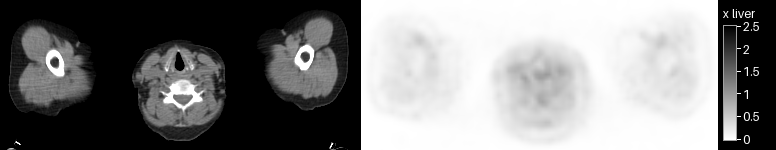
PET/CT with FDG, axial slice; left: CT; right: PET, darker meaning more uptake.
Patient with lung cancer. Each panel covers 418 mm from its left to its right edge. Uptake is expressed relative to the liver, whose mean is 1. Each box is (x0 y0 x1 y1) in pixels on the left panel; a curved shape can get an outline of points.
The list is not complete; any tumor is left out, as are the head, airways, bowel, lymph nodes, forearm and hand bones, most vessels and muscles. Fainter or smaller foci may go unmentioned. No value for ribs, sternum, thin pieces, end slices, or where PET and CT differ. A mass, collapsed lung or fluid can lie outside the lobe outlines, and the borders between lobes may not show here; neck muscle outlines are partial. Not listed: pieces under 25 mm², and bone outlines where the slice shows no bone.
The slice passes through the middle of the neck.
Left paraspinal muscles (part): (189 108 198 118). Right paraspinal muscles (part) at (159 108 171 119). Left humerus (295 43 313 69): about 0.2 x liver. Right humerus, (46 48 63 75), about 0.2 x liver. The cervical vertebrae (parts of two levels) are at (174 80 189 88) and outline 190,84 194,86 194,92 203,91 200,101 194,101 184,109 173,102 164,102 165,96 161,92 169,93 172,85 184,90.